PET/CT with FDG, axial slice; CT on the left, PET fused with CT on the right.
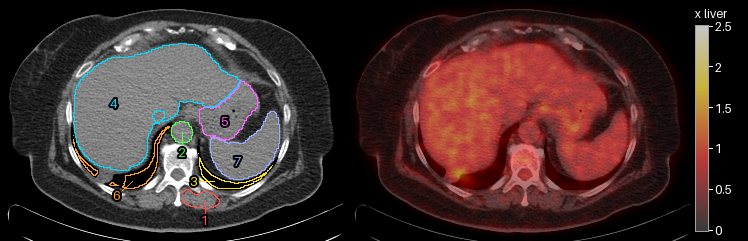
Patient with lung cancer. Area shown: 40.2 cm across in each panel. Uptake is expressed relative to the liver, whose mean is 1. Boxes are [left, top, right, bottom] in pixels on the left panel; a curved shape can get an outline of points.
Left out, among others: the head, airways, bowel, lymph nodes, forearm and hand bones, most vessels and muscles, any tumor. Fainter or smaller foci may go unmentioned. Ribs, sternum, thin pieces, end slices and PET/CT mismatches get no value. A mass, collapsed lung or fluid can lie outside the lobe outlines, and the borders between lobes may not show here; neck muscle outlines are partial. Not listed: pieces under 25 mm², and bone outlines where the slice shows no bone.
Lower chest and upper abdomen.
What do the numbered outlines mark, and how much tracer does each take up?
1: left deep back muscles, mean uptake 0.3 times the liver's
2: aorta, mean uptake 0.7 times the liver's
3: left lower lobe
4: liver, here 1.0 times the whole liver's mean
5: stomach, mean uptake 0.9 times the liver's
6: right lower lobe
7: spleen, mean uptake 0.8 times the liver's
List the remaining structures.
Inferior vena cava: [153, 111, 163, 121]
Right deep back muscles: [135, 189, 173, 207]; mean uptake 0.4 times the liver's
Vertebrae (parts of two levels): [156, 145, 199, 191] and [174, 193, 180, 205]; mean uptake 1.0 times the liver's
Right ribs: [77, 63, 91, 77] and [66, 102, 70, 123] and [69, 146, 80, 166] and [145, 176, 160, 189] and [99, 184, 124, 196]
Left ribs: [269, 72, 279, 85] and [284, 105, 289, 120] and [278, 139, 288, 161] and [197, 177, 212, 189] and [233, 181, 263, 196]